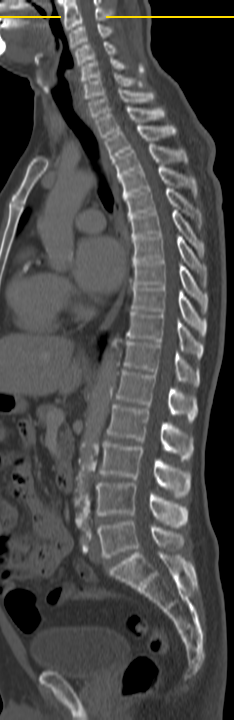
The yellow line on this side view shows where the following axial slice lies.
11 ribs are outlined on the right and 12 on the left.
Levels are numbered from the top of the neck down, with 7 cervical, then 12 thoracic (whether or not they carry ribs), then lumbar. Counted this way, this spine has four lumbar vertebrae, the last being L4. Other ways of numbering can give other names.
The line crosses the C2 vertebral body.
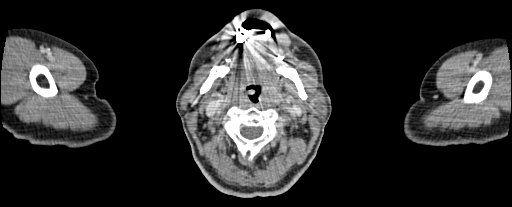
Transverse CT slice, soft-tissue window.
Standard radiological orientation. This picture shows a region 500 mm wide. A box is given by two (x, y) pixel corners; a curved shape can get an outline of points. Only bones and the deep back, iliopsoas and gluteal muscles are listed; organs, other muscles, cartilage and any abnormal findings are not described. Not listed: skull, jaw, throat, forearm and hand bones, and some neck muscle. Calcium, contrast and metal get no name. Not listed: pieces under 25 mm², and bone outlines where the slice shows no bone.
[{"structure": "C2", "location": "(226, 107)-(277, 159)"}, {"structure": "left humerus", "location": "(464, 71)-(491, 103)"}, {"structure": "right humerus", "location": "(30, 65)-(57, 97)"}]